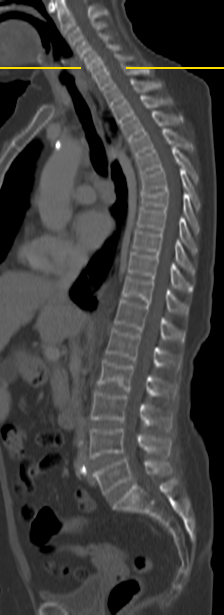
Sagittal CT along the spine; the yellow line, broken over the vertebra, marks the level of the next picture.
The slice is at C6.
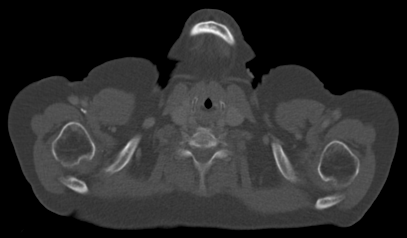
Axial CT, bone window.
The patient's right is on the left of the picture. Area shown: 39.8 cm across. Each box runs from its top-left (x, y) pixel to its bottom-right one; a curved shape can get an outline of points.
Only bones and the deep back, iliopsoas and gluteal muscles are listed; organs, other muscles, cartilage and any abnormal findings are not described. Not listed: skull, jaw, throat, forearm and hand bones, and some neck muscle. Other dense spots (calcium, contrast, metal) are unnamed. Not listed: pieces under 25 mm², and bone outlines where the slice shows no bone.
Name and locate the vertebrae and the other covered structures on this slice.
| Structure | Location |
|---|---|
| C6 | (180, 130) to (226, 147) |
| part of C7 | outline (180, 148) (188, 150) (200, 164) (208, 162) (216, 151) (228, 150) (231, 153) (213, 158) (212, 163) (203, 174) (203, 181) (201, 181) (201, 174) (195, 166) (193, 157) (176, 153) |
| left clavicle | outline (273, 142) (278, 144) (291, 166) (305, 180) (293, 182) (284, 176) (274, 155) |
| right clavicle | outline (136, 137) (139, 138) (127, 162) (112, 173) (102, 172) (102, 167) |
| left humerus | (317, 140) to (359, 187) |
| right humerus | (52, 121) to (95, 167) |
| left scapula | (315, 194) to (341, 209) |
| right scapula | (62, 176) to (87, 193) |
| left paraspinal muscles (part) | (209, 164) to (232, 189) |
| right paraspinal muscles (part) | (167, 160) to (192, 186) |